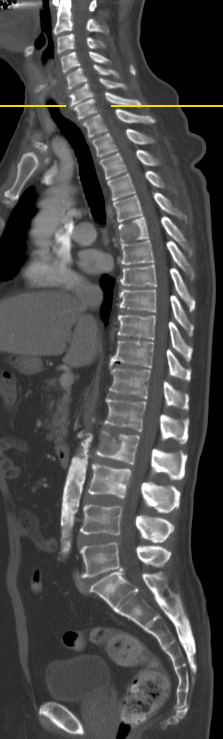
Sagittal CT along the spine; the yellow line, broken over the vertebra, marks the level of the next picture.
The line runs through the body of C7.
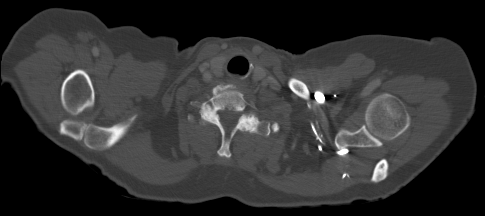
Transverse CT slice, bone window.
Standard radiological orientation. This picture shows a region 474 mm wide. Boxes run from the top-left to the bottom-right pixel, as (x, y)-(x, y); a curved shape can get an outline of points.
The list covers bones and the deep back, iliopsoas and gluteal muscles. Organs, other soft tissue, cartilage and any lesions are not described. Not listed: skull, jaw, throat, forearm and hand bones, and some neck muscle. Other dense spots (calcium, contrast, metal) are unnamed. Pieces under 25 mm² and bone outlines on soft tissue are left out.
Anatomy:
- Part of C6: (215, 85)-(231, 89)
- C7: outline (214, 88) (220, 93) (239, 91) (247, 102) (242, 110) (216, 111) (223, 137) (228, 141) (230, 157) (217, 152) (223, 138) (220, 128) (201, 118) (201, 108) (191, 104) (192, 101) (207, 102) (213, 108) (209, 99) (214, 95) and (231, 115)-(250, 137)
- Part of T1: (243, 116)-(270, 135) and (189, 115)-(193, 120)
- Left rib 1: (271, 123)-(278, 131)
- Left clavicle: (287, 77)-(311, 107)
- Right clavicle: (83, 114)-(138, 148)
- Left humerus: (364, 93)-(409, 141)
- Right humerus: (60, 69)-(94, 117)
- Left scapula: (335, 124)-(384, 159) and (371, 159)-(389, 182)
- Right scapula: (59, 117)-(88, 140)
- Left paraspinal muscles (part): (234, 133)-(262, 164)
- Right paraspinal muscles (part): (191, 125)-(217, 155)